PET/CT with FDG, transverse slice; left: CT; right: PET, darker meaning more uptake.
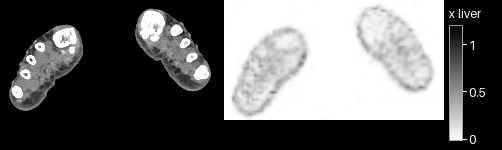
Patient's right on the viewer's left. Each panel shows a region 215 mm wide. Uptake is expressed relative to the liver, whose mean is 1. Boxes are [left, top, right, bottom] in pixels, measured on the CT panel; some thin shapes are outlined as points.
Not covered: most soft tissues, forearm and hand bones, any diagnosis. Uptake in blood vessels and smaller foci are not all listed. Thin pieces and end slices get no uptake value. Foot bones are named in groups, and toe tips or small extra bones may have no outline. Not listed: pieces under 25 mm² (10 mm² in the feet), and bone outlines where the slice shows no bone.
The slice passes through the ankles or feet.
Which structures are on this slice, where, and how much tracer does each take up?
Structures:
- Left metatarsals: [141, 11, 164, 40] and [194, 66, 207, 79] and [170, 25, 181, 35] and [186, 52, 196, 62] and [180, 38, 189, 47]; about 0.1 x liver
- Right metatarsals: [53, 28, 75, 52] and [12, 86, 22, 97] and [20, 69, 30, 79] and [35, 42, 44, 51] and [26, 55, 35, 64]; about 0.1 x liver